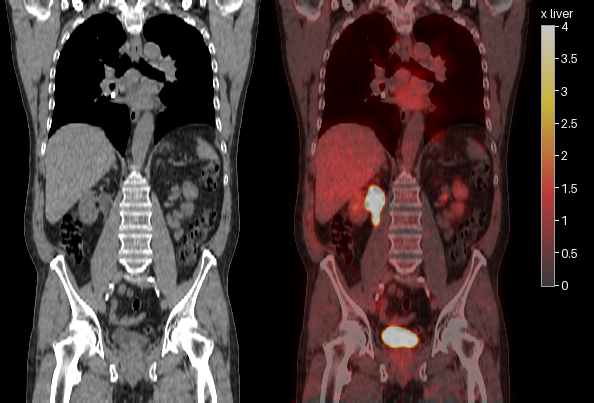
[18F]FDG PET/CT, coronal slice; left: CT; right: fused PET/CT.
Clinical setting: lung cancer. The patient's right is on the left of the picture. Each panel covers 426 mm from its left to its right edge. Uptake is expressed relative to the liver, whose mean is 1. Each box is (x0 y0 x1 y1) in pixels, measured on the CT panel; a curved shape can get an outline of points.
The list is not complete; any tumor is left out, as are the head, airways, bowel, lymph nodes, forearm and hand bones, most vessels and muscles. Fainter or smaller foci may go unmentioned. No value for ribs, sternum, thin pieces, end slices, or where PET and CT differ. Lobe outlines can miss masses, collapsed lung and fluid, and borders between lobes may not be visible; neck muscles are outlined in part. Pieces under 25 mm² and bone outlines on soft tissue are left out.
The plane lies in the middle of the trunk.
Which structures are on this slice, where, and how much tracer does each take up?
| Structure | Location | Uptake |
|---|---|---|
| left adrenal gland | (157 159 159 165) | - |
| right adrenal gland | (108 159 117 171) | - |
| urinary bladder | (112 328 147 346) | peak over 4 x liver, where the scale ends |
| left kidney | (180 181 198 215) | mean uptake 1.1 times the liver's |
| right kidney | (78 191 98 224) | - |
| liver | (45 125 115 224) | mean uptake on this slice 1.0 times the whole liver's mean |
| left lower lobe | (154 87 214 143) | mean uptake 0.3 times the liver's |
| right lower lobe | (49 91 129 155) | mean uptake 0.3 times the liver's |
| right middle lobe | (55 81 101 99) | - |
| left upper lobe | (144 16 212 96) | mean uptake 0.3 times the liver's |
| right upper lobe | (55 12 124 90) | mean uptake 0.3 times the liver's |
| spleen | (196 137 218 161) | - |
| stomach | (160 144 168 149) | - |
| left atrium | (125 87 149 108) | - |
| aorta | (132 112 153 165) and (144 44 159 58) | mean uptake 0.6 times the liver's |
| left iliac artery | (146 278 156 286) | - |
| right iliac artery | (106 284 113 299) | - |
| left iliac vein | (136 275 149 286) and (160 300 166 308) | - |
| right iliac vein | (112 272 122 283) and (99 300 105 311) | - |
| portal and splenic vein | (173 162 184 165) | - |
| pulmonary artery | (155 62 167 68) and (106 78 119 83) | - |
| left gluteus medius | (206 269 225 330) | mean uptake 0.4 times the liver's |
| right gluteus medius | (38 272 58 340) | mean uptake 0.5 times the liver's |
| left gluteus minimus | (196 284 212 333) | mean uptake 0.3 times the liver's |
| right gluteus minimus | (56 281 69 330) | mean uptake 0.4 times the liver's |
| left iliopsoas | outline 152,197 155,197 168,234 168,240 170,241 177,287 183,281 187,281 188,278 192,277 198,262 200,262 195,283 192,284 190,290 187,291 185,296 181,297 176,305 169,305 155,274 155,253 152,246 152,237 155,233 155,228 152,224 152,212 155,211 155,206 152,202 | mean uptake 0.4 times the liver's |
| right iliopsoas | outline 116,197 118,197 116,206 116,211 118,212 116,268 107,284 105,293 102,294 99,300 99,305 96,308 90,308 75,293 74,287 70,283 69,275 71,275 78,287 86,287 87,284 91,283 92,259 94,258 108,212 | mean uptake 0.5 times the liver's |
| left ilium and acetabulum | outline 204,250 209,250 215,259 215,265 209,266 195,297 193,318 195,319 196,327 181,327 180,330 177,330 172,337 176,352 171,352 169,349 168,352 162,355 165,328 169,316 172,309 184,299 186,294 192,290 193,284 196,283 202,268 | mean uptake 0.4 times the liver's |
| left inferior pubic (ischiopubic) ramus and ischium | (148 362 156 380) | - |
| right ilium and acetabulum | outline 56,256 62,256 66,277 74,293 94,312 99,325 103,355 99,355 98,352 92,352 95,344 90,333 86,333 85,330 70,330 70,325 73,321 70,300 61,278 55,269 51,268 51,262 | mean uptake 0.5 times the liver's |
| right inferior pubic (ischiopubic) ramus and ischium | (109 366 117 380) | - |
| left clavicle | (182 0 190 8) | - |
| right clavicle | (73 0 82 11) | - |
| left femur | (171 325 216 402) | mean uptake 0.3 times the liver's |
| right femur | (50 328 95 402) | mean uptake 0.4 times the liver's |
| left humerus | (215 0 242 15) | mean uptake 0.2 times the liver's |
| right humerus | (24 0 52 15) | mean uptake 0.2 times the liver's |
| left scapula | (201 0 205 5) | - |
| right scapula | (37 12 49 21) and (62 0 67 8) | - |
| vertebrae (parts of 8 levels) | (107 0 155 15) and (125 16 141 30) and (130 31 137 33) and (125 172 145 183) and (120 187 151 205) and (120 212 151 230) and (119 234 151 252) and (120 259 150 274) | mean uptake 0.7 times the liver's |
| right ribs | (99 0 106 8) and (118 16 123 21) and (73 19 83 27) and (62 34 68 43) and (53 53 58 61) and (51 69 54 77) and (49 84 54 93) and (49 100 53 108) and (47 119 50 130) and (41 144 44 155) | - |
| left ribs | (155 0 168 8) and (142 12 146 21) and (185 19 194 24) and (201 28 208 36) and (209 44 214 52) and (212 62 216 71) and (213 78 217 90) and (214 97 219 108) and (216 119 220 130) and (221 144 225 152) and (224 175 227 183) | - |
There is also increased uptake at (95 184 114 224) (peak over 4 x liver, where the scale ends).